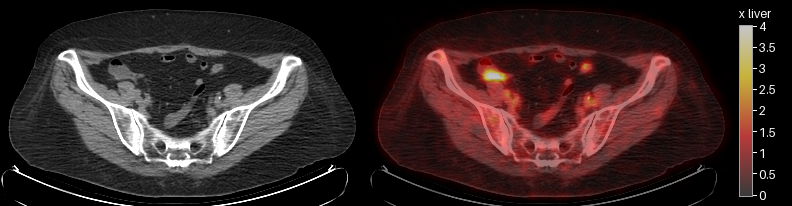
PET/CT with FDG, transverse slice; left: CT; right: fused PET/CT.
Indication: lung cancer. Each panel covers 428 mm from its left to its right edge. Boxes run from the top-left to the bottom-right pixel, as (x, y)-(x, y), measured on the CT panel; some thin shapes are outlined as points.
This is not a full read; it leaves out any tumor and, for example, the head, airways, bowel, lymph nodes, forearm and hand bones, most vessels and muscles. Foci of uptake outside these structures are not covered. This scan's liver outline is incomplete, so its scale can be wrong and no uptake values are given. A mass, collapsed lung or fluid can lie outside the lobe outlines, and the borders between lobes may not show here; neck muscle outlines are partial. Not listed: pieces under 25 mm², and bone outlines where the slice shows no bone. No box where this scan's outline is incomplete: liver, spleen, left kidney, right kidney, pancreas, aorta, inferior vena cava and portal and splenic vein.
Pelvis.
Left iliac artery: (216, 93)-(223, 98). Right iliac artery: (136, 90)-(139, 95). Left iliac vein: (214, 99)-(225, 107). Right iliac vein: (135, 96)-(142, 104). Left deep back muscles at (190, 166)-(202, 174). The right deep back muscles are at (151, 163)-(171, 172). Left gluteus maximus at outline (281, 124) (287, 124) (283, 133) (226, 169) (213, 170) (217, 162) (243, 142). Right gluteus maximus at outline (74, 121) (83, 123) (119, 148) (132, 153) (147, 168) (147, 172) (138, 173) (127, 169) (90, 149) (75, 131). The left gluteus medius is at outline (298, 76) (305, 80) (305, 92) (297, 108) (288, 116) (242, 137) (251, 115) (282, 97). Right gluteus medius: outline (56, 81) (62, 82) (74, 94) (100, 109) (110, 120) (115, 134) (108, 135) (67, 111) (56, 99). Right gluteus minimus: outline (65, 65) (70, 69) (79, 87) (97, 102) (89, 100) (71, 88) (63, 69). Left iliopsoas at outline (275, 69) (277, 77) (273, 86) (261, 96) (236, 106) (226, 101) (224, 91) (229, 85) (237, 84) (246, 92) (265, 82). Right iliopsoas at (86, 73)-(136, 105). The left ilium is at outline (287, 56) (298, 58) (300, 63) (289, 70) (279, 92) (256, 105) (248, 113) (234, 144) (219, 155) (217, 136) (223, 125) (224, 114) (234, 108) (247, 106) (266, 94) (276, 82) (282, 62). Right ilium: outline (68, 50) (74, 51) (85, 80) (99, 95) (109, 102) (132, 110) (139, 132) (137, 153) (122, 142) (106, 105) (81, 89) (73, 67) (58, 57). Sacrum: (134, 113)-(223, 166).